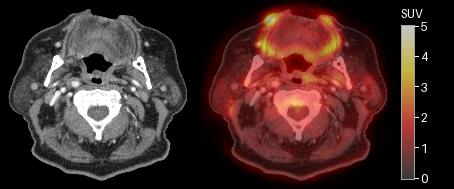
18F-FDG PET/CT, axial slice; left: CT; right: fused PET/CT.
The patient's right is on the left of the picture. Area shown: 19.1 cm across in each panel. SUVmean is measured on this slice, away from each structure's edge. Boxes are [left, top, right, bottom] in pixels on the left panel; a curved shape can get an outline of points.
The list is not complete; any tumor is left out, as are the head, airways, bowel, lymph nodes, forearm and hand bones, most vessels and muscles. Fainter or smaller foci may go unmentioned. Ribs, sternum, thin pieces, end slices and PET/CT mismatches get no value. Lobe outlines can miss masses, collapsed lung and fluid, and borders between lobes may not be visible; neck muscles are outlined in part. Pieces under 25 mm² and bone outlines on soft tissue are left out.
Level of the upper cervical spine.
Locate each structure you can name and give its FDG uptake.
Cervical vertebra: [74, 90, 121, 139]; SUVmean 2.0